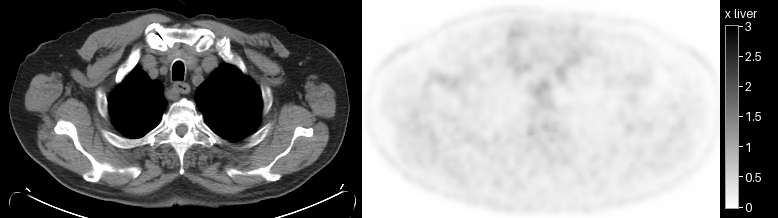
18F-FDG PET/CT, axial slice; left: CT; right: PET, darker meaning more uptake.
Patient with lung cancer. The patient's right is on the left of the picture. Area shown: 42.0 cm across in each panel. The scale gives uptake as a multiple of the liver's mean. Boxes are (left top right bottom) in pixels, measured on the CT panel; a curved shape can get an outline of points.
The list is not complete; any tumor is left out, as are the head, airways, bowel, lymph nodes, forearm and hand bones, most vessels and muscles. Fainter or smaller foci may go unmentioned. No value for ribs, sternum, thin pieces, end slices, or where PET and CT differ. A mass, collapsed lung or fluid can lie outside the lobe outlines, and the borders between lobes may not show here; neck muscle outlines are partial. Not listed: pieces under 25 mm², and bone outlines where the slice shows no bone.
Lower neck and top of the chest.
| Structure | Location | Uptake |
|---|---|---|
| left upper lobe | (196 64 261 140) | mean uptake 0.2 times the liver's |
| right upper lobe | (109 66 165 137) | mean uptake 0.2 times the liver's |
| left thyroid lobe | (179 52 196 68) | - |
| right thyroid lobe | (163 51 179 63) | - |
| left deep back muscles | (186 146 214 171) | mean uptake 0.4 times the liver's |
| right deep back muscles | (149 144 176 171) | mean uptake 0.3 times the liver's |
| left clavicle | (194 36 213 51) | - |
| right clavicle | (146 33 167 50) | mean uptake 0.5 times the liver's |
| left scapula | outline 298,127 310,128 312,134 296,137 289,150 273,163 271,171 279,175 277,179 267,179 260,173 230,175 232,169 251,171 270,164 287,149 | - |
| right scapula | outline 60,120 74,125 81,146 97,161 116,168 137,167 135,173 108,170 97,180 86,179 84,175 91,169 91,164 76,148 70,136 55,131 | mean uptake 0.4 times the liver's |
| sternum | (155 25 204 45) | - |
| vertebrae (parts of two levels) | (167 99 197 120) and outline 189,121 209,139 211,145 207,147 197,142 192,143 184,151 181,165 180,156 170,142 163,142 156,147 151,145 153,138 166,130 171,122 178,122 174,130 182,138 188,131 186,122 | mean uptake 0.5 times the liver's |
| right ribs | outline 136,51 138,52 138,57 135,64 120,82 116,82 119,69 127,65 131,55 and (98 95 107 116) and outline 164,116 167,125 144,144 120,147 113,144 107,136 107,133 110,133 126,139 141,138 156,128 | - |
| left ribs | outline 228,40 230,52 239,58 245,72 227,62 221,56 227,48 226,43 and (262 89 271 112) and outline 198,116 201,117 203,123 216,135 219,142 214,142 207,133 197,128 195,122 and (247 125 268 146) | - |